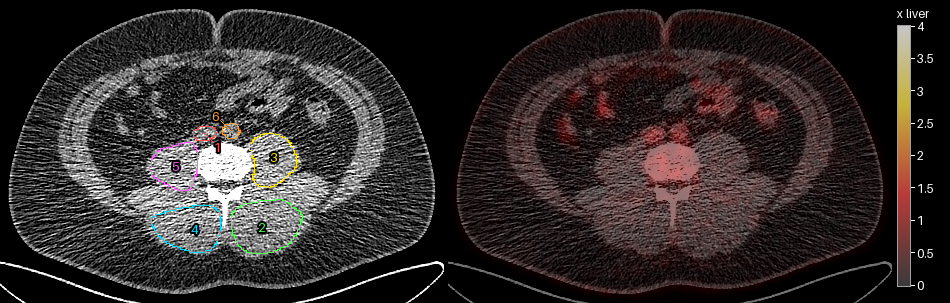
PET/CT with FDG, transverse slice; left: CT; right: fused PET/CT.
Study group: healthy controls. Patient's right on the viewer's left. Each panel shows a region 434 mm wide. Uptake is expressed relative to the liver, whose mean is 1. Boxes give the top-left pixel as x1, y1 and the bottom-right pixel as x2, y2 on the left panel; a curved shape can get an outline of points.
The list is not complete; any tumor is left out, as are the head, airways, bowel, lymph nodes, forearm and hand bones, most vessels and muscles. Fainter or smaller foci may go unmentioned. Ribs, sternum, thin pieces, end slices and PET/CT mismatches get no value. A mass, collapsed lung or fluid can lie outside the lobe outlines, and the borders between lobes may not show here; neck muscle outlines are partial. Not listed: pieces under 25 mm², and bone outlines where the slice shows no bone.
Abdomen.
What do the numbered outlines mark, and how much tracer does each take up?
1: inferior vena cava, mean uptake 0.8 times the liver's
2: left deep back muscles, mean uptake 0.2 times the liver's
3: left psoas, mean uptake 0.2 times the liver's
4: right deep back muscles, mean uptake 0.2 times the liver's
5: right psoas, mean uptake 0.2 times the liver's
6: aorta, mean uptake 0.8 times the liver's
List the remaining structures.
Vertebra: x1=198 y1=143 x2=251 y2=181 and outline 208,185 223,196 242,185 239,198 228,200 227,215 223,222 223,205 217,198 209,199 206,190; mean uptake 0.8 times the liver's